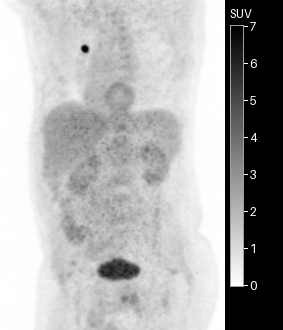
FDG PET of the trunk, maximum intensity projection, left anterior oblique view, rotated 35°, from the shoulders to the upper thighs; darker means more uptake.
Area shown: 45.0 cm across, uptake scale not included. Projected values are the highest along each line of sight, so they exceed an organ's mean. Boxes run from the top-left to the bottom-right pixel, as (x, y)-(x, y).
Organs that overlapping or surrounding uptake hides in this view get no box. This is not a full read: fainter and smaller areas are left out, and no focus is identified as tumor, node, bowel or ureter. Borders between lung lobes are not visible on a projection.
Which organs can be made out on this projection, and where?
The liver is at (39, 102)-(127, 183), around SUV 2.5 as projected. The spleen is at (134, 108)-(181, 167), around SUV 2.0 as projected. Left kidney (135, 140)-(172, 189): SUV up to 4.0 here. Right kidney (62, 151)-(104, 198): SUV up to 3.7 here. Bladder (94, 256)-(142, 284): SUV up to 6.2 here.
Focal uptake in the right lung field, in or next to the upper lobe of the right lung, at (80, 44)-(90, 54): peak above the display maximum of SUV 7.